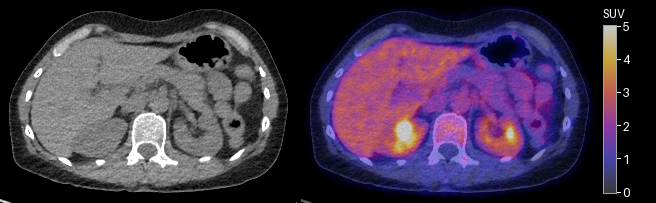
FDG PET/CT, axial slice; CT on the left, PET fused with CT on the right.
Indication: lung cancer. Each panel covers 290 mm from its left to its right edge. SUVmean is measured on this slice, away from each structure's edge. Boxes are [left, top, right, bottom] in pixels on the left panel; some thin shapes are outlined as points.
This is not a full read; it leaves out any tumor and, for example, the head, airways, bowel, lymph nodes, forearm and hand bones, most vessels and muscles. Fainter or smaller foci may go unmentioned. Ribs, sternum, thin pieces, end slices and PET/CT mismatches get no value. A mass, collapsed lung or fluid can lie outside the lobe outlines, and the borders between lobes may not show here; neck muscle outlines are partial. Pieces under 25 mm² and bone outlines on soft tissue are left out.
The slice passes through the abdomen.
Left kidney [174, 117, 222, 154]: SUVmean about 3.1, above the liver. Right kidney, [74, 118, 127, 154], SUVmean about 4.0, above the liver. The liver is at [31, 38, 173, 156], SUVmean about 2.6. Pancreas, outline 158,64 196,75 211,116 192,108 177,87 164,77 140,85 141,77, SUVmean about 1.7, below the liver. Stomach [175, 34, 231, 74]: SUVmean about 0.7, well below the liver. Aorta [149, 92, 168, 111]: SUVmean about 2.1, below the liver. The inferior vena cava is at [120, 94, 142, 111], SUVmean about 1.9, below the liver. Portal and splenic vein at [98, 87, 124, 99]. Left deep back muscles [149, 161, 216, 184]: SUVmean about 0.8. Right deep back muscles [83, 161, 141, 183]: SUVmean about 0.9. The vertebra is at [128, 113, 176, 166], SUVmean about 2.2. Right ribs at [35, 69, 40, 76] and [26, 92, 30, 100] and [26, 126, 33, 137] and [59, 158, 70, 165] and [96, 160, 103, 164]. Left ribs: [264, 89, 268, 97] and [262, 118, 268, 129] and [231, 151, 242, 160] and [200, 157, 209, 160].
On PET there is increased uptake at [205, 127, 212, 140], in or next to the left kidney (peak over SUV 5, where the scale ends). On PET there is increased uptake at [94, 120, 114, 151], in or next to the right kidney (peak over SUV 5, where the scale ends).